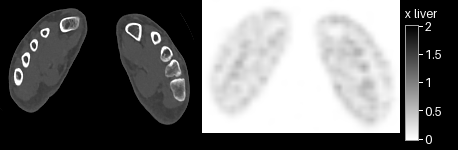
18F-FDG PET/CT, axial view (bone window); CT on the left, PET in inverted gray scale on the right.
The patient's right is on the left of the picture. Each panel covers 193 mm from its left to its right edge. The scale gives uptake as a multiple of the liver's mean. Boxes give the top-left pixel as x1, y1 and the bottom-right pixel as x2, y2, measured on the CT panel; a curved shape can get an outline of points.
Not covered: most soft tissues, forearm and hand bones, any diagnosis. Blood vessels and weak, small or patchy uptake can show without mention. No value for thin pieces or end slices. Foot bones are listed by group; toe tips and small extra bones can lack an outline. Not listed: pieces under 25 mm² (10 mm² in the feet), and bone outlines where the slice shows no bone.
Ankle or foot level.
| Structure | Location | Uptake |
|---|---|---|
| left metatarsal bones | outline 152,30 162,36 163,43 171,48 179,62 185,81 182,101 173,95 166,77 166,65 150,37 and x1=126 y1=22 x2=143 y2=41 | mean uptake 0.1 times the liver's |
| right metatarsal bones | outline 43,27 50,28 50,32 37,42 30,63 23,71 22,84 17,87 14,83 15,68 20,64 29,42 37,37 and x1=58 y1=15 x2=80 y2=32 | mean uptake 0.2 times the liver's |